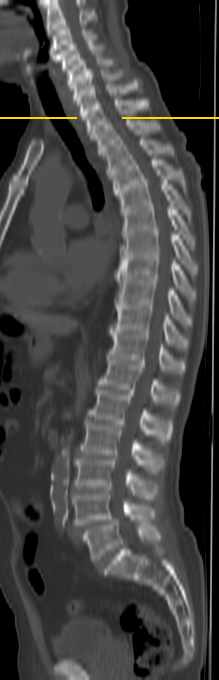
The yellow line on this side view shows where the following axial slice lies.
The line runs through the body of T1.
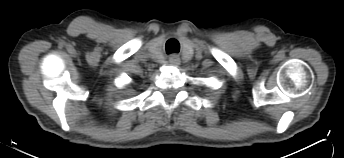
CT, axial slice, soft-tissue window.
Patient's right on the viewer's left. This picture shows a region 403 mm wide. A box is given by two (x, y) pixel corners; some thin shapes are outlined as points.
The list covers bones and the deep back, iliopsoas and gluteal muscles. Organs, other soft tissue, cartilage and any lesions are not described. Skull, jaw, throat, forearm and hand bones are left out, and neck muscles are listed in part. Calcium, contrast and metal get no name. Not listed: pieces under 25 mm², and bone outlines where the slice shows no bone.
Anatomy:
T1: (155, 67)-(183, 88)
Part of T2: (140, 92)-(164, 110) and (186, 97)-(200, 109) and (175, 91)-(186, 103)
Left rib 1: (182, 73)-(223, 88)
Left rib 2: (195, 96)-(210, 106)
Right rib 1: (115, 73)-(130, 87)
Right rib 2: outline (151, 86) (153, 89) (150, 94) (137, 106) (126, 110) (116, 107) (118, 102) (140, 95)
Left clavicle: (211, 48)-(235, 74)
Right clavicle: (114, 38)-(140, 61)
Left humerus: (277, 59)-(312, 98)
Right humerus: (41, 54)-(66, 79)
Left scapula: (254, 83)-(291, 106) and (277, 111)-(292, 132)
Right scapula: outline (67, 72) (71, 81) (87, 93) (84, 99) (70, 100) (66, 104) (64, 116) (68, 129) (65, 129) (54, 107) (56, 93) (45, 86) (44, 79) (52, 80)
Left paraspinal muscles: (174, 106)-(197, 128)
Right paraspinal muscles: (140, 107)-(165, 128)